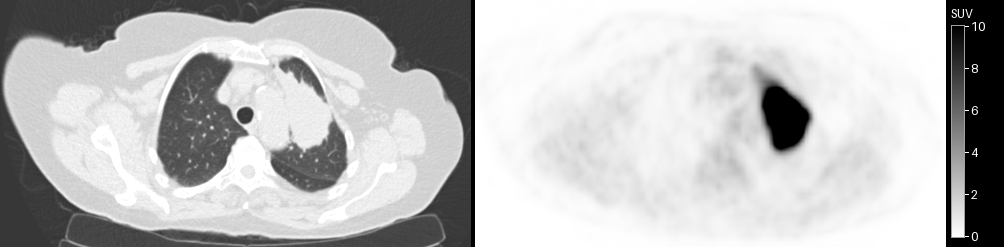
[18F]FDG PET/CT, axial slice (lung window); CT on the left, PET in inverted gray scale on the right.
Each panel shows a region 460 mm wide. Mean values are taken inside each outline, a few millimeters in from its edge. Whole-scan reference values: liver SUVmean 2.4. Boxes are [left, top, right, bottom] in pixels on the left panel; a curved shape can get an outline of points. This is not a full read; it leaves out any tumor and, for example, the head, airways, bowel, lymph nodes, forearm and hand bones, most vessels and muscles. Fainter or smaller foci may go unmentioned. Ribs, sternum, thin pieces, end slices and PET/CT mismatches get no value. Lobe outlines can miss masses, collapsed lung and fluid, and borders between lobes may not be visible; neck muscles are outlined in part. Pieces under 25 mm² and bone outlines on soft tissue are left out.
Chest.
Structures:
- Left lower lobe: outline 271,159 288,169 334,183 317,191 303,191 281,177
- Left upper lobe: [271, 123, 347, 182] and outline 292,56 310,67 325,98 278,66 283,59; SUVmean about 0.9, well below the liver
- Right upper lobe: [157, 53, 247, 186]; SUVmean about 0.5, well below the liver
- Aorta: [255, 87, 288, 146]; SUVmean about 1.6, below the liver
- Left deep back muscles: [252, 187, 282, 209]; SUVmean about 0.9
- Right deep back muscles: [211, 186, 242, 208]; SUVmean about 1.0
- Left scapula: outline 382,163 394,163 395,168 382,173 366,194 351,202 345,210 345,217 319,220 322,213 365,192 372,185
- Right scapula: outline 103,125 108,125 113,132 124,168 141,183 157,186 159,195 167,202 167,210 145,190 135,190 134,201 130,204 116,198 116,194 125,189 124,182 110,156 92,141 94,131; SUVmean about 1.4
- Sternum: [231, 44, 267, 64]
- Vertebrae (parts of two levels): [237, 136, 262, 148] and [217, 147, 277, 191]; SUVmean about 1.7
- Right ribs: outline 197,47 202,47 205,51 203,49 195,52 182,64 166,92 162,108 158,111 161,96 172,73 181,62 181,59 and [151, 149, 156, 163] and outline 229,157 232,159 230,170 214,186 185,197 175,194 175,190 208,182 225,167 and [157, 175, 166, 186]
- Left ribs: [300, 52, 322, 85] and [346, 132, 353, 149] and [265, 160, 275, 176] and [348, 161, 356, 177] and [328, 184, 345, 199]
Increased uptake in the chest, left of the midline, next to the left upper lobe and the aorta covers [279, 67, 337, 154] (peak over SUV 10, where the scale ends).